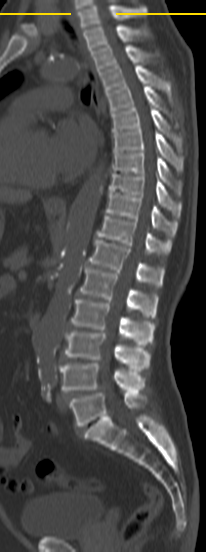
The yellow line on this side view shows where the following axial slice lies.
The line runs through the body of T1.
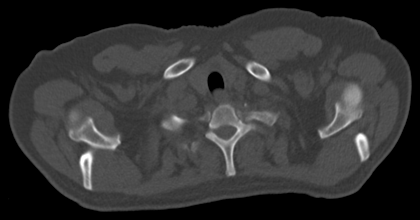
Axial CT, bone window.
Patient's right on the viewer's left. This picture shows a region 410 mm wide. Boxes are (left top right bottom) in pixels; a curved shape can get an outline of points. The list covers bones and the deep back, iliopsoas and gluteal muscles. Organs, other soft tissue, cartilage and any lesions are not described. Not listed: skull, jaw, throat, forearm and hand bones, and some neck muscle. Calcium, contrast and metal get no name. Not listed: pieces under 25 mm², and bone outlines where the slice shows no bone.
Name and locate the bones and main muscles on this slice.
The T1 vertebra is at outline 221,105 231,106 242,123 254,123 261,128 247,131 235,142 232,148 235,173 229,176 224,152 206,136 211,131 222,140 228,140 236,131 235,126 229,124 209,127 213,111. Part of T2: (192 142 198 150). Left 1st rib: (251 111 277 125). Right 1st rib: (162 115 185 130). The left clavicle is at (245 61 270 81). Right clavicle at (163 58 194 79). Left humerus: (338 83 363 106). Right humerus: (68 109 82 123). Left scapula: outline 337,102 346,107 363,107 360,117 350,125 353,133 362,133 368,140 369,154 363,161 348,131 339,131 329,137 319,134 319,130 333,119. The right scapula is at (67 116 120 189). The left deep back muscles are at (236 137 263 168). Right deep back muscles: (192 143 221 171).